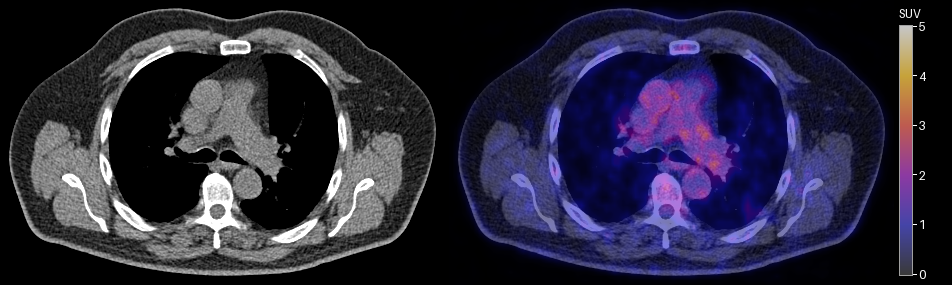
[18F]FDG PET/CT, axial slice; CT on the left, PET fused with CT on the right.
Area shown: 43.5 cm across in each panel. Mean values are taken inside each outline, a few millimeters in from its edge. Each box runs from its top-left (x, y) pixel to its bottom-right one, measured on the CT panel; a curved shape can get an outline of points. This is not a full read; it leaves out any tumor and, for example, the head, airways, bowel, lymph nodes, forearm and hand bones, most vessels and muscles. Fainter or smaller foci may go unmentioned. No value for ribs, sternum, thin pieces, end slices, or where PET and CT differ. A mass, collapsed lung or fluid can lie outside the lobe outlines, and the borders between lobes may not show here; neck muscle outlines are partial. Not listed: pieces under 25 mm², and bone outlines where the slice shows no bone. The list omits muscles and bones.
The slice passes through the chest.
Outlined structures:
Left lower lobe: (242, 171) to (313, 229); SUVmean 0.8
Right lower lobe: outline (202, 165) (207, 170) (199, 182) (196, 203) (178, 217) (168, 221) (149, 220) (132, 209) (134, 205) (165, 198) (175, 192); SUVmean 0.6
Left upper lobe: (263, 55) to (338, 204); SUVmean 0.6
Right upper lobe: (109, 53) to (225, 206); SUVmean 0.6
Aorta: (191, 79) to (222, 112) and (232, 167) to (262, 198); SUVmean 1.7
Pulmonary artery: outline (232, 82) (251, 85) (253, 90) (247, 114) (275, 156) (276, 166) (271, 170) (263, 170) (249, 160) (228, 132) (213, 140) (196, 143) (222, 109); SUVmean 1.8